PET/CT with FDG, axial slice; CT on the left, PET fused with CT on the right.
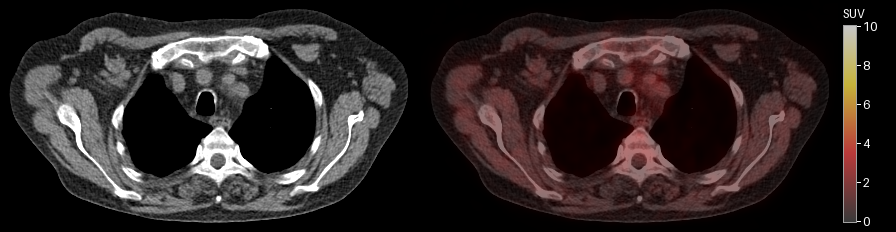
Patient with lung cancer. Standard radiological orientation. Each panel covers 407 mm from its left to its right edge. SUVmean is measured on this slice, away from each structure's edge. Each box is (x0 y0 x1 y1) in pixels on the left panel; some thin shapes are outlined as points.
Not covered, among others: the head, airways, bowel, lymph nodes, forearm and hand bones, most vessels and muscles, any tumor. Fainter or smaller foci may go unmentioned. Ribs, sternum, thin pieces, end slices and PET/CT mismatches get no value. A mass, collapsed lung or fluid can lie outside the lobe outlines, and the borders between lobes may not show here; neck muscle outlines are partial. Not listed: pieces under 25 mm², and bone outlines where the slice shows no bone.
The slice passes through the chest.
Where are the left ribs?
At (310 81 321 106) and (311 136 319 153) and (234 146 252 168) and (279 170 304 183).
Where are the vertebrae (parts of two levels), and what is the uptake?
At (203 127 233 144) and (188 148 250 181); SUVmean 1.5.
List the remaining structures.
Left clavicle: (233 53 244 62)
Sternum: (177 36 240 59)
Right scapula: outline 64,104 73,108 80,122 80,138 88,155 116,185 135,192 140,199 133,195 119,196 114,192 100,169 78,147 73,130 60,121 57,112; SUVmean 1.1
Left deep back muscles: (223 176 256 200); SUVmean 0.8
Right ribs: (151 62 161 69) and (113 105 122 127) and (117 142 124 153) and (193 146 202 163) and (123 168 141 181)
Left upper lobe: (230 59 313 172); SUVmean 0.4
Left scapula: outline 360,111 363,116 352,125 346,149 321,177 317,188 294,190 298,185 307,186 313,183 341,152 348,139 348,118
Right clavicle: (179 58 191 65)
Right upper lobe: (123 77 210 175); SUVmean 0.4
Right deep back muscles: (177 176 213 201); SUVmean 0.6